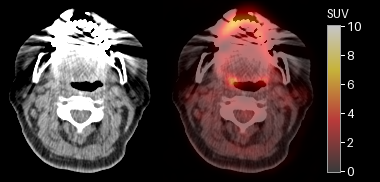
18F-FDG PET/CT, axial view; CT on the left, PET fused with CT on the right.
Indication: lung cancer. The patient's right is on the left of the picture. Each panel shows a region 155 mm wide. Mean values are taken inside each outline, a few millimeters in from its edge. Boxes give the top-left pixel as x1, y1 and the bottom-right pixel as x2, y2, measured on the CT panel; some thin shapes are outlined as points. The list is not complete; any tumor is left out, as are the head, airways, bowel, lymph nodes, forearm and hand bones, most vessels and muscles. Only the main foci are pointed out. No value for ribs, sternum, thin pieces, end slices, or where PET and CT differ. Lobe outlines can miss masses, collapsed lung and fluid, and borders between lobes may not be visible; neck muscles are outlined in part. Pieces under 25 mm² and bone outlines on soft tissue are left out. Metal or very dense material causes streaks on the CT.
Level of the upper cervical spine.
| Structure | Location |
|---|---|
| cervical vertebra | x1=57 y1=97 x2=102 y2=131 |
A focus of increased uptake lies at the level of the upper neck, over 4 cm in front of the spine, near the midline, at x1=56 y1=10 x2=107 y2=64; peak SUV 6.2 in this picture. A focus of increased uptake lies at the level of the upper neck, near the midline, in front of the spine, at x1=62 y1=74 x2=78 y2=86; peak SUV 5.3 in this picture. There is a focus of increased uptake at the level of the upper neck, left of the midline, in front of the spine (peak SUV 4.2 in this picture), at x1=94 y1=76 x2=106 y2=84.